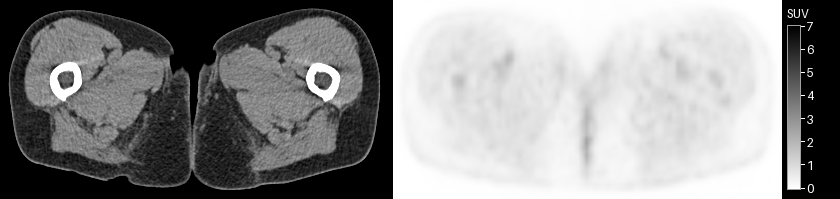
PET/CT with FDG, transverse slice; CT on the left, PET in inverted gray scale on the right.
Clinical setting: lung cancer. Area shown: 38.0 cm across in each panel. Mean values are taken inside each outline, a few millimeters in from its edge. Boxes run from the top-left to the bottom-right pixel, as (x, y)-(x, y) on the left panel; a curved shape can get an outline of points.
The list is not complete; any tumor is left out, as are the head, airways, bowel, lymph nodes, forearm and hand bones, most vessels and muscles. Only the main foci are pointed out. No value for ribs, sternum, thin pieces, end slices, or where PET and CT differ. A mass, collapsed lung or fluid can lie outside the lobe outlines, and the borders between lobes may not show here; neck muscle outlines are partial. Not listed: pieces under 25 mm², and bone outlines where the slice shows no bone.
Level of the upper thighs, below the pelvic bones.
| Structure | Location | Uptake |
|---|---|---|
| left gluteus maximus | (257, 112)-(334, 167) | mean SUV 0.7 |
| right gluteus maximus | (53, 117)-(122, 161) | mean SUV 0.7 |
| left femur | (306, 63)-(339, 101) | mean SUV 1.0 |
| right femur | (50, 62)-(81, 100) | mean SUV 1.1 |